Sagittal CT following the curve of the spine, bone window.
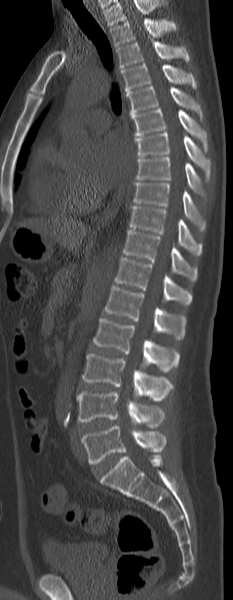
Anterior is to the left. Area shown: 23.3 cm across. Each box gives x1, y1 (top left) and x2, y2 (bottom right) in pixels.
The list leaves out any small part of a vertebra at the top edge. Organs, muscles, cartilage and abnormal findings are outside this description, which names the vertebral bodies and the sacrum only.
Vertebral levels from the top down:
- T1: x1=104 y1=5 x2=124 y2=23
- T2: x1=111 y1=26 x2=133 y2=43
- T3: x1=118 y1=45 x2=142 y2=65
- T4: x1=124 y1=66 x2=149 y2=88
- T5: x1=129 y1=87 x2=157 y2=110
- T6: x1=135 y1=110 x2=163 y2=134
- T7: x1=138 y1=134 x2=169 y2=155
- T8: x1=138 y1=159 x2=169 y2=179
- T9: x1=135 y1=183 x2=169 y2=205
- T10: x1=131 y1=207 x2=165 y2=231
- T11: x1=125 y1=232 x2=159 y2=257
- T12: x1=116 y1=259 x2=150 y2=287
- L1: x1=106 y1=288 x2=143 y2=317
- L2: x1=94 y1=321 x2=133 y2=351
- L3: x1=84 y1=354 x2=124 y2=384
- L4: x1=78 y1=392 x2=116 y2=421
- L5: x1=82 y1=427 x2=124 y2=463
- Sacrum and coccyx: x1=99 y1=455 x2=195 y2=590